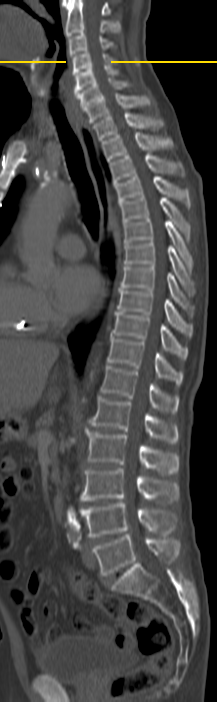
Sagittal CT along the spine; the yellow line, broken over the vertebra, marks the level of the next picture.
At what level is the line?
Level: C4.
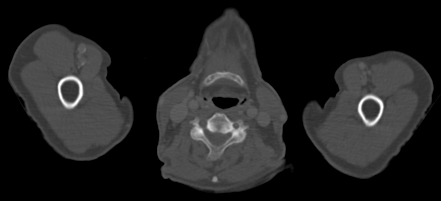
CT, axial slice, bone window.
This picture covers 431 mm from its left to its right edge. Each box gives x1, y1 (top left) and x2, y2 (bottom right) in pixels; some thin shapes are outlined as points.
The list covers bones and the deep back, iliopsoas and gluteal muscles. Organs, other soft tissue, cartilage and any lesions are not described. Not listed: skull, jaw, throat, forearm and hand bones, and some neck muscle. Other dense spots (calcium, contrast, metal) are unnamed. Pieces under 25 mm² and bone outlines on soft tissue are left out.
C4 vertebra at x1=190 y1=113 x2=248 y2=160. Left humerus: x1=357 y1=94 x2=383 y2=127. Right humerus at x1=57 y1=74 x2=83 y2=109.